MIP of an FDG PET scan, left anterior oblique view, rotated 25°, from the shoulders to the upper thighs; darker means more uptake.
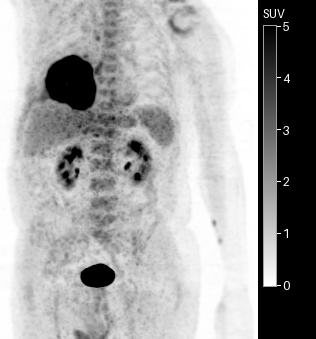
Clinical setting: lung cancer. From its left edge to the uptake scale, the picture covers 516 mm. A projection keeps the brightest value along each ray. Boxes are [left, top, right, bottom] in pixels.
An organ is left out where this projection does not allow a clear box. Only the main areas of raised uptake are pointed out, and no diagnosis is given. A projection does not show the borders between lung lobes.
| Structure | Location | Uptake |
|---|---|---|
| liver | [20, 99, 121, 159] | projected value about SUV 2.4 |
| spleen | [129, 104, 177, 149] | projected value about SUV 2.3 |
| left kidney | [119, 137, 158, 191] | peak above SUV 5, the top of the scale |
| right kidney | [50, 140, 87, 194] | peak above SUV 5, the top of the scale |
| urinary bladder | [75, 263, 116, 290] | peak above SUV 5, the top of the scale |
Increased uptake in the chest, right of the midline covers [38, 53, 97, 111] (peak above SUV 5, the top of the scale). There is a focus of increased uptake in the chest, near the midline (peak SUV 4.2 in this picture), at [94, 59, 103, 76]. There is a focus of increased uptake in the chest, near the midline (peak SUV 3.4 in this picture), at [95, 35, 100, 41]. Focal uptake in the left arm or shoulder, at [168, 19, 184, 33]: peak SUV 3.2 in this picture.